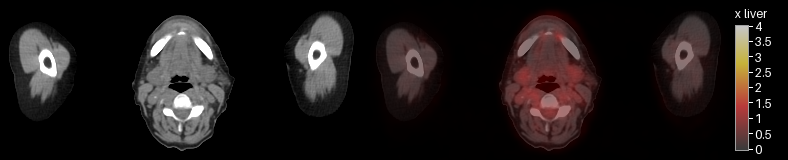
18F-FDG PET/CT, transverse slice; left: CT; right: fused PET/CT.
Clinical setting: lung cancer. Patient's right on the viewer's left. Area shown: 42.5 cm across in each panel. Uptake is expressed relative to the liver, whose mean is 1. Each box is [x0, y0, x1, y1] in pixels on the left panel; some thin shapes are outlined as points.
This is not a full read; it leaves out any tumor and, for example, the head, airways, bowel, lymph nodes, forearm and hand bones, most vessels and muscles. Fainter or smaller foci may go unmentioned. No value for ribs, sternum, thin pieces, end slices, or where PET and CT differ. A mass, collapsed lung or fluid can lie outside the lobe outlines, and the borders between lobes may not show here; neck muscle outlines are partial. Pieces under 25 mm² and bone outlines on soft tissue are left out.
Level of the middle cervical spine.
The left humerus is at [309, 40, 325, 68], about 0.2 x liver. Right humerus, [39, 48, 55, 75], about 0.2 x liver. Cervical vertebrae (parts of two levels) at [174, 94, 189, 107] and [191, 106, 202, 112] and [186, 109, 202, 119] and [164, 111, 178, 119] and [178, 124, 181, 131].